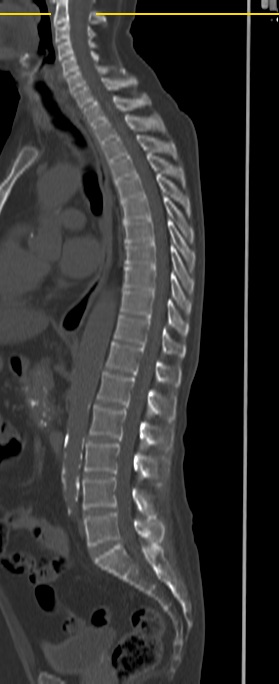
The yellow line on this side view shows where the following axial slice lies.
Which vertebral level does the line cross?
The line runs through the body of C2.
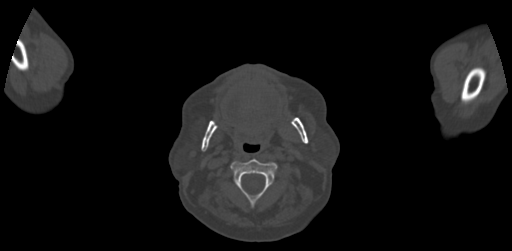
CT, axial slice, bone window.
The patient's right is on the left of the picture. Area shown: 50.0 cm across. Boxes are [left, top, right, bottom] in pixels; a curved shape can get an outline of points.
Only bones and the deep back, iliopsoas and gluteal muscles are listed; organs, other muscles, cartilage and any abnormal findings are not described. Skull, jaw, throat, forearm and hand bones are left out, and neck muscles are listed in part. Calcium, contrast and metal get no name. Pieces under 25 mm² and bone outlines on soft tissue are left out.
Labeled structures:
- C2: outline 249,160 276,163 277,167 273,182 254,201 253,207 235,184 231,168 234,161 245,163
- Left humerus: [461, 66, 486, 102]
- Right humerus: [12, 40, 28, 70]